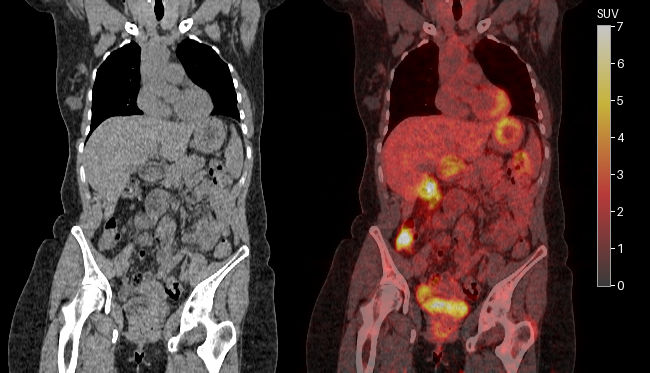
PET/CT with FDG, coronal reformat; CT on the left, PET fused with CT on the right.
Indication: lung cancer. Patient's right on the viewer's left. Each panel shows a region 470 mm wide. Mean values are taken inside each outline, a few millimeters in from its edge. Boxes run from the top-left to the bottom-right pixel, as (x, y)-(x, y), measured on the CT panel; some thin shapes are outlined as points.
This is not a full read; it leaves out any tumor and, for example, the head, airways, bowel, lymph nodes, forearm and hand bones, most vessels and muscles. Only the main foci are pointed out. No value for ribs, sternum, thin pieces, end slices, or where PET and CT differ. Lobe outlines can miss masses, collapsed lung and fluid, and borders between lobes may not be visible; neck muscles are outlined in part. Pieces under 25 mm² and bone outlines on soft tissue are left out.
The plane lies in the middle of the trunk.
| Structure | Location | Uptake |
|---|---|---|
| bladder | (123, 298)-(150, 312) and (157, 302)-(168, 316) | SUV up to 7.0 here |
| gallbladder | (127, 165)-(137, 171) | - |
| liver | (83, 116)-(197, 216) | mean SUV 2.2 |
| lower lobe of the left lung | outline (231, 105) (235, 105) (239, 114) (239, 121) (233, 115) (228, 115) (227, 113) (211, 113) (222, 111) | - |
| lower lobe of the right lung | (88, 114)-(106, 134) | - |
| middle lobe of the right lung | (91, 88)-(141, 115) | mean SUV 0.5 |
| upper lobe of the left lung | (177, 37)-(236, 111) | mean SUV 0.6 |
| upper lobe of the right lung | (93, 41)-(139, 93) | mean SUV 0.5 |
| pancreas | (162, 156)-(204, 185) | mean SUV 1.8 |
| spleen | (224, 124)-(242, 177) | mean SUV 1.9 |
| stomach with its contents | (193, 116)-(224, 153) | mean SUV 3.0; in or next to it: SUV up to 5.0 here |
| left lobe of the thyroid | (160, 4)-(175, 29) | mean SUV 1.4 |
| right lobe of the thyroid | (145, 4)-(156, 25) | mean SUV 1.4 |
| heart muscle | outline (190, 86) (204, 90) (212, 101) (212, 108) (204, 117) (182, 119) (174, 111) (175, 107) (182, 114) (194, 116) (205, 110) (207, 106) (206, 99) (200, 93) (197, 91) (181, 93) (181, 90) | mean SUV 2.6 |
| right atrium | (137, 88)-(169, 115) | mean SUV 1.4 |
| left ventricle | (171, 92)-(206, 115) | mean SUV 2.2 |
| aorta | (145, 47)-(175, 96) | mean SUV 1.4 |
| left iliac artery | (188, 253)-(190, 256) | - |
| right iliac artery | (163, 221)-(174, 230) and (123, 261)-(128, 267) | - |
| left iliac vein | (181, 270)-(187, 280) | - |
| right iliac vein | (117, 266)-(125, 276) | - |
| portal or splenic vein | (149, 150)-(155, 155) | - |
| pulmonary artery | (165, 64)-(183, 81) | mean SUV 1.4 |
| left gluteus medius | (228, 257)-(247, 318) | mean SUV 0.8 |
| right gluteus medius | (50, 244)-(73, 301) | mean SUV 0.7 |
| left gluteus minimus | (215, 270)-(233, 318) | mean SUV 0.8 |
| right gluteus minimus | (70, 238)-(82, 288) | mean SUV 0.8 |
| left iliopsoas muscle | (187, 253)-(233, 284) | mean SUV 0.9 |
| right iliopsoas muscle | (88, 244)-(132, 276) | mean SUV 1.2 |
| left iliac bone, acetabulum and ischium | outline (245, 244) (247, 246) (247, 256) (232, 265) (218, 281) (216, 288) (212, 292) (212, 303) (209, 310) (207, 312) (198, 310) (195, 313) (198, 317) (197, 325) (194, 325) (180, 337) (176, 347) (177, 350) (168, 350) (168, 337) (175, 337) (180, 333) (182, 311) (196, 285) (223, 268) (238, 252) (240, 247) | mean SUV 1.5 |
| right iliac bone and acetabulum | outline (74, 225) (80, 227) (92, 258) (108, 281) (110, 297) (106, 314) (106, 300) (104, 297) (103, 299) (102, 294) (82, 284) (85, 276) (85, 266) (81, 246) (71, 231) | mean SUV 1.6 |
| right ischiopubic ramus and ischium | (111, 330)-(117, 342) | - |
| left clavicle | (179, 19)-(191, 33) | mean SUV 1.0 |
| right clavicle | (125, 22)-(137, 35) | mean SUV 1.2 |
| left femur | (193, 306)-(234, 372) | mean SUV 1.2 |
| right femur | (58, 285)-(102, 372) | mean SUV 1.0 |
| right ribs | (120, 39)-(128, 46) and (103, 52)-(108, 59) and (93, 69)-(95, 80) and (88, 92)-(90, 100) and (88, 109)-(90, 117) and (85, 126)-(89, 134) and (79, 142)-(82, 151) and (81, 165)-(83, 179) | - |
| left ribs | (189, 36)-(200, 42) and (212, 47)-(218, 53) and (228, 64)-(231, 70) and (232, 79)-(236, 87) and (237, 94)-(240, 102) and (240, 109)-(242, 117) and (242, 124)-(245, 132) and (246, 146)-(249, 156) and (240, 172)-(245, 181) | - |
Increased uptake in or close to the bladder lies at (126, 298)-(168, 316); peak above the display maximum of SUV 7.
There is increased uptake outside the named organs at (98, 227)-(114, 248) (peak above the display maximum of SUV 7). Uptake is also increased at (120, 178)-(141, 200), (120, 287)-(130, 295) and (149, 169)-(157, 175) (highest among them: peak above the display maximum of SUV 7).